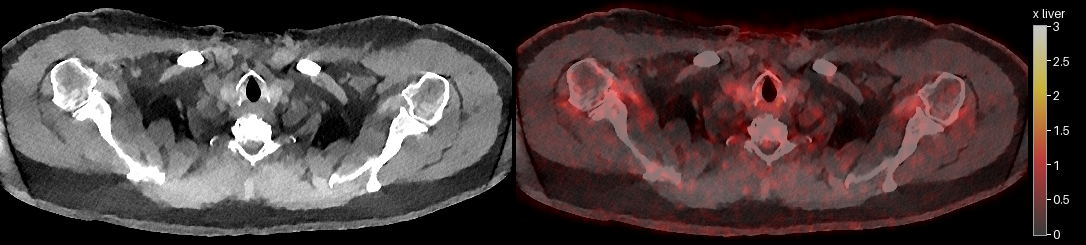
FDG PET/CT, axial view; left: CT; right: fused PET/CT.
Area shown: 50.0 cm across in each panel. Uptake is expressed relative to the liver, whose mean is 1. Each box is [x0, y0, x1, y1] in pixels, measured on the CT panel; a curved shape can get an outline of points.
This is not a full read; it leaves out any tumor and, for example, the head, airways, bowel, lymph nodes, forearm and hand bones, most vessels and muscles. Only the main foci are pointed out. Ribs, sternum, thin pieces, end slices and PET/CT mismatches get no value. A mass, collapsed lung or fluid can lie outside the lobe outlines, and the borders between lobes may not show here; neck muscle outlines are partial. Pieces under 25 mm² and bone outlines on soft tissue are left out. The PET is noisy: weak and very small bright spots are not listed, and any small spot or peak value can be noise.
The slice passes through the thoracic inlet.
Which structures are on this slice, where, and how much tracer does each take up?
Outlined structures:
- Left thyroid lobe: [270, 84, 281, 106]
- Right thyroid lobe: [221, 84, 235, 104]
- Left deep back muscles: [258, 157, 288, 194]; mean uptake 0.3 times the liver's
- Right deep back muscles: [211, 154, 247, 188]; mean uptake 0.3 times the liver's
- Left clavicle: [295, 57, 318, 75]; mean uptake 0.2 times the liver's
- Right clavicle: [179, 50, 208, 66]; mean uptake 0.2 times the liver's
- Left humerus: [404, 73, 450, 124]; mean uptake 0.4 times the liver's
- Right humerus: [50, 57, 95, 110]; mean uptake 0.4 times the liver's
- Left scapula: outline 404,105 427,125 427,129 421,135 407,136 398,152 384,163 375,176 378,189 365,192 363,181 344,182 332,189 333,176 341,179 352,176 382,155 390,141 394,120; mean uptake 0.3 times the liver's
- Right scapula: outline 95,91 99,91 100,99 108,108 109,132 115,146 141,167 162,174 162,184 130,178 123,160 101,136 96,125 89,119 81,121 73,116 73,108 86,102; mean uptake 0.5 times the liver's
- Vertebrae (parts of two levels): [247, 116, 255, 121] and outline 238,120 263,120 275,142 282,137 289,137 291,141 284,142 252,167 234,150 210,142 213,136 231,140